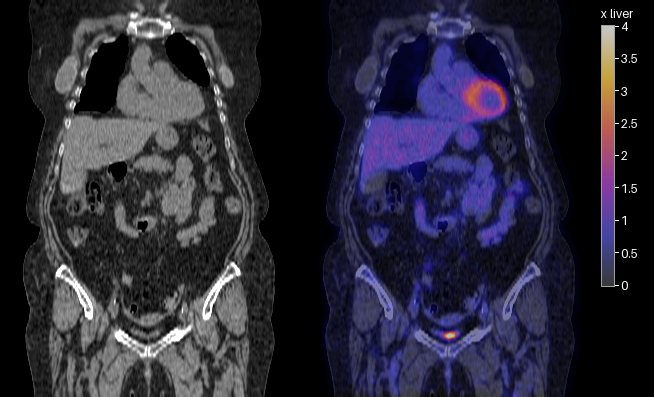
18F-FDG PET/CT, coronal view; CT on the left, PET fused with CT on the right.
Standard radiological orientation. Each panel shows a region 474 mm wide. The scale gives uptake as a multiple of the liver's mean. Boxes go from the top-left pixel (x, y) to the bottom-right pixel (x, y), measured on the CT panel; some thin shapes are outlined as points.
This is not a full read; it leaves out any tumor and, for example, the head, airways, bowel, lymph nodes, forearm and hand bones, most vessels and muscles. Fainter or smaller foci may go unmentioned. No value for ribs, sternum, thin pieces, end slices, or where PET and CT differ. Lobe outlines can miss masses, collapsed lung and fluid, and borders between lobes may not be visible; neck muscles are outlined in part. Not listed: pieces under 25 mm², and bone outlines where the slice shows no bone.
The plane lies in the front part of the trunk.
Structures:
- Urinary bladder: (131, 328) to (159, 340); peak over 4 x liver, where the scale ends
- Gallbladder: (70, 178) to (82, 193)
- Liver: (60, 116) to (162, 193); here 1.0 times the whole liver's mean
- Right middle lobe: (75, 66) to (119, 112); mean uptake 0.2 times the liver's
- Left upper lobe: (166, 34) to (208, 83); mean uptake 0.3 times the liver's
- Right upper lobe: (92, 38) to (127, 74); mean uptake 0.3 times the liver's
- Pancreas: (132, 156) to (172, 171); mean uptake 0.7 times the liver's
- Stomach: (155, 125) to (178, 149); mean uptake 0.9 times the liver's
- Myocardium: (161, 81) to (204, 118); mean uptake 2.1 times the liver's
- Right atrium: (116, 75) to (145, 118); mean uptake 0.8 times the liver's
- Left ventricle: (174, 88) to (199, 115); mean uptake 1.2 times the liver's
- Right ventricle: (142, 72) to (176, 121); mean uptake 0.9 times the liver's
- Aorta: (131, 47) to (154, 87); mean uptake 0.8 times the liver's
- Left external iliac artery: (182, 303) to (187, 312)
- Right external iliac artery: (108, 294) to (114, 312)
- Left external iliac or femoral vein: (179, 313) to (185, 321)
- Right external iliac or femoral vein: (111, 306) to (118, 318)
- Pulmonary artery: (153, 63) to (169, 74); mean uptake 0.8 times the liver's
- Left gluteus medius: (229, 278) to (244, 321); mean uptake 0.2 times the liver's
- Right gluteus medius: (53, 291) to (67, 324); mean uptake 0.3 times the liver's
- Left gluteus minimus: (215, 288) to (230, 324); mean uptake 0.2 times the liver's
- Right gluteus minimus: (64, 281) to (79, 318); mean uptake 0.3 times the liver's
- Left iliopsoas: outline (220, 272) (222, 274) (215, 287) (209, 291) (200, 313) (205, 337) (209, 338) (213, 331) (217, 331) (218, 334) (217, 349) (215, 352) (210, 352) (204, 346) (200, 331) (189, 318) (188, 309) (190, 303) (196, 297) (200, 297) (204, 291) (208, 290) (212, 281) (216, 280); mean uptake 0.3 times the liver's
- Right iliopsoas: outline (84, 288) (86, 291) (90, 291) (102, 308) (105, 309) (106, 318) (93, 331) (91, 343) (85, 349) (82, 349) (80, 343) (81, 334) (88, 334) (92, 330) (94, 315) (92, 303); mean uptake 0.4 times the liver's
- Left ilium: outline (231, 263) (234, 263) (236, 268) (239, 269) (239, 274) (234, 274) (233, 277) (229, 277) (225, 283) (221, 284) (220, 290) (217, 291) (217, 296) (212, 303) (209, 318) (203, 318) (204, 303) (207, 297) (210, 296) (215, 284) (218, 283) (227, 266) (230, 266); mean uptake 0.5 times the liver's
- Left pubic bone: outline (174, 328) (177, 328) (178, 331) (184, 331) (183, 337) (180, 337) (179, 340) (171, 340) (156, 355) (148, 355) (150, 344) (158, 344) (163, 338) (167, 338); mean uptake 0.6 times the liver's
- Right ilium: outline (61, 266) (66, 266) (69, 269) (74, 280) (80, 284) (80, 287) (90, 300) (91, 318) (86, 318) (84, 306) (80, 302) (72, 284) (64, 280) (63, 277) (55, 277) (57, 269) (60, 269); mean uptake 0.6 times the liver's
- Right pubic bone: (116, 331) to (146, 355); mean uptake 0.5 times the liver's
- Right clavicle: (131, 16) to (135, 18)
- Sternum: (133, 19) to (166, 37)
- Right ribs: (90, 50) to (95, 55) and (82, 69) to (86, 77) and (75, 88) to (80, 96) and (70, 100) to (74, 108) and (65, 119) to (69, 127) and (59, 144) to (62, 155)
- Left ribs: (189, 38) to (194, 43) and (201, 50) to (205, 58) and (208, 66) to (212, 77) and (214, 88) to (218, 96) and (217, 97) to (221, 105) and (220, 113) to (224, 121) and (225, 138) to (229, 149)
On PET there is increased uptake at (144, 331) to (155, 340), in or next to the urinary bladder (peak over 4 x liver, where the scale ends).